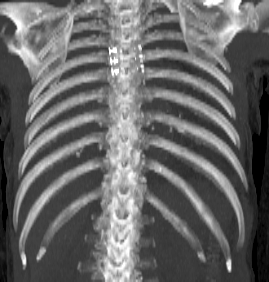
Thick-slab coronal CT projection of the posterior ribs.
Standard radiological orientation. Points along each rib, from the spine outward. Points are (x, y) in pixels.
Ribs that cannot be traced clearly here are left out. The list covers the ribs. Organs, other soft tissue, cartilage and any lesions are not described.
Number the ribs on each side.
Left 1st rib: (174, 9)
Right 2nd rib: (74, 9)
Right 3rd rib: (95, 13) (75, 18)
Left 3rd rib: (153, 6)
Right 4th rib: (97, 24) (76, 27)
Left 4th rib: (155, 19) (175, 18)
Right 5th rib: (97, 40) (76, 44)
Left 5th rib: (155, 36) (176, 35)
Right 6th rib: (96, 56) (75, 61)
Left 6th rib: (155, 54) (175, 54) (195, 66)
Right 7th rib: (96, 74) (75, 80) (54, 92)
Left 7th rib: (154, 72) (175, 75) (196, 83)
Right 8th rib: (95, 93) (75, 100) (54, 112)
Left 8th rib: (154, 92) (175, 96) (195, 106)
Right 9th rib: (95, 115) (74, 122) (54, 133)
Left 9th rib: (154, 116) (175, 123) (195, 132)
Right 10th rib: (95, 137) (74, 147) (53, 159)
Left 10th rib: (153, 140) (174, 149) (195, 161)
Right 11th rib: (95, 163) (73, 173) (52, 189)
Left 11th rib: (153, 164) (173, 178) (193, 197)
Right 12th rib: (93, 195) (71, 209)
Left 12th rib: (152, 198) (171, 216) (189, 235)